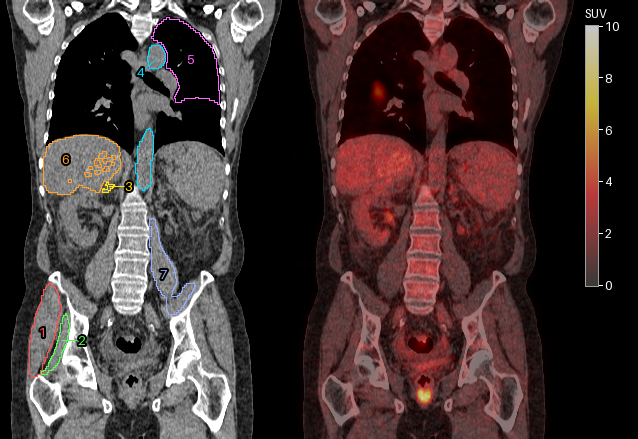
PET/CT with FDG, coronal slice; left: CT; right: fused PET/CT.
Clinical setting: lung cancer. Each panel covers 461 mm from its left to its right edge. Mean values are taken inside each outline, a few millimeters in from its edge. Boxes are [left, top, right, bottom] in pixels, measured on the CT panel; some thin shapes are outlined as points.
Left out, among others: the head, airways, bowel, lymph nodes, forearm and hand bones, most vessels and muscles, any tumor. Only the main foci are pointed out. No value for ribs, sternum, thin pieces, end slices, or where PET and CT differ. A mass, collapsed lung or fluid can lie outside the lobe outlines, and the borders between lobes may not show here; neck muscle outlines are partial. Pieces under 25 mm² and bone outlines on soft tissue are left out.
The plane lies in the middle of the trunk.
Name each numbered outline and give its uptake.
1: right gluteus medius, SUVmean 1.0
2: right gluteus minimus, SUVmean 1.1
3: right adrenal gland
4: aorta, SUVmean 2.0
5: left upper lobe, SUVmean 0.5
6: liver, SUVmean 2.8
7: left iliopsoas, SUVmean 1.1
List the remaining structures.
Left adrenal gland: [156, 182, 165, 196]
Urinary bladder: [141, 358, 156, 365]
Right kidney: [60, 188, 97, 247]; SUVmean 2.4
Left lower lobe: [154, 98, 223, 153]; SUVmean 0.4
Right lower lobe: [46, 68, 132, 151]; SUVmean 0.5
Right upper lobe: [54, 13, 136, 93]; SUVmean 0.6
Spleen: [166, 141, 223, 207]; SUVmean 2.3
Stomach: [159, 143, 183, 160]; SUVmean 1.9
Left atrium: [135, 99, 146, 110]
Left iliac vein: [143, 302, 159, 327]
Right iliac vein: [100, 306, 110, 325]
Inferior vena cava: [111, 169, 120, 179]
Pulmonary artery: [158, 71, 177, 91]; SUVmean 2.0
Left gluteus medius: [201, 283, 230, 369]; SUVmean 1.0
Left gluteus minimus: outline 193,311 200,311 202,315 203,337 216,364 216,370 210,369 198,348 198,343 191,327 190,315; SUVmean 1.2
Right psoas: [85, 218, 116, 294]; SUVmean 1.1
Right iliopsoas: [62, 280, 92, 314]; SUVmean 1.0
Left ilium and acetabulum: outline 201,270 208,272 213,280 195,298 189,311 190,327 195,344 199,349 200,357 189,359 182,363 180,370 183,380 178,384 174,382 167,385 168,368 170,367 174,346 170,321 172,317 178,315 189,305 192,296 200,286; SUVmean 1.3
Left inferior pubic (ischiopubic) ramus and ischium: [151, 398, 159, 410]
Right ilium and acetabulum: outline 52,272 59,272 59,280 73,307 87,319 85,346 94,371 94,389 89,385 79,384 76,376 78,370 62,361 70,329 70,311 65,296 54,282 48,280; SUVmean 1.2
Right inferior pubic (ischiopubic) ramus and ischium: [103, 400, 111, 412]
Sacrum: [115, 304, 139, 314]; SUVmean 1.8
Left clavicle: [204, 6, 213, 14]
Right clavicle: [71, 2, 81, 10]
Left femur: [177, 356, 230, 432]; SUVmean 0.8
Right femur: [29, 360, 81, 425]; SUVmean 0.7
Left humerus: [231, 0, 262, 31]; SUVmean 0.5
Right humerus: [23, 0, 53, 23]; SUVmean 0.5
Left scapula: [231, 21, 246, 42] and [231, 99, 236, 119] and [215, 8, 220, 18]; SUVmean 1.4
Right scapula: [37, 15, 53, 33] and [65, 6, 71, 16]; SUVmean 1.1
Vertebrae (parts of 9 levels): [133, 0, 138, 1] and [151, 0, 161, 3] and [119, 0, 138, 8] and outline 166,0 169,0 169,3 165,3 163,7 159,8 158,10 151,10 150,16 143,16 145,13 148,13 151,10 151,2 155,4 156,2 165,2 and [131, 15, 152, 35] and [134, 34, 146, 42] and [123, 186, 144, 203] and [118, 208, 148, 230] and [115, 233, 148, 254] and [112, 257, 147, 279] and [111, 280, 145, 303]; SUVmean 2.6
Right ribs: [107, 0, 117, 7] and [120, 11, 130, 20] and [74, 26, 83, 35] and [62, 43, 67, 48] and [54, 56, 59, 65] and [51, 73, 55, 80] and [49, 92, 53, 98] and [46, 109, 51, 119] and [43, 133, 47, 142] and [39, 158, 42, 168] and [39, 186, 42, 194] and [46, 214, 50, 222]
Left ribs: [168, 4, 185, 18] and [153, 19, 156, 23] and [203, 34, 210, 38] and [213, 45, 218, 57] and [218, 68, 223, 74] and [220, 84, 224, 91] and [220, 101, 225, 110] and [220, 118, 224, 128] and [221, 139, 225, 147] and [226, 163, 228, 173] and [223, 189, 227, 198] and [219, 218, 223, 224]
Increased uptake in or close to the right kidney lies at [95, 212, 99, 220]; peak SUV 4.7 in this picture.
A focus of increased uptake lies in the right lung field, in or next to the right lower lobe, at [82, 84, 90, 97]; peak SUV 5.1 in this picture.
Further areas of uptake in the abdomen or pelvis: [124, 388, 138, 402]; peak SUV 9.2 in this picture.